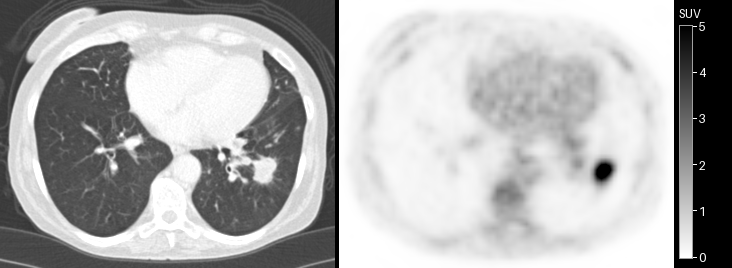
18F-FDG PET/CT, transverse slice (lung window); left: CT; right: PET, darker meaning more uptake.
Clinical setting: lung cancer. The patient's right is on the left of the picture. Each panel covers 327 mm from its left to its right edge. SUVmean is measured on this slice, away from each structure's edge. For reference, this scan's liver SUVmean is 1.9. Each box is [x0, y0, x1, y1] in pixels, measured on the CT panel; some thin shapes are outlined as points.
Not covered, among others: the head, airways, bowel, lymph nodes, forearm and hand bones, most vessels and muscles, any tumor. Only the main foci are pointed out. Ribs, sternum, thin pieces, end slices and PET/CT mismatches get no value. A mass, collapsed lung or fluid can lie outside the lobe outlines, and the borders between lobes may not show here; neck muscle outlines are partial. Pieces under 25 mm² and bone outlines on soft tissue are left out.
The slice passes through the chest.
[{"structure": "left lower lobe", "location": "[190, 99, 305, 235]", "uptake": "SUVmean 0.3, well below the liver"}, {"structure": "right lower lobe", "location": "[35, 100, 172, 236]", "uptake": "SUVmean 0.3, well below the liver"}, {"structure": "right middle lobe", "location": "[39, 42, 132, 115]", "uptake": "SUVmean 0.2, well below the liver"}, {"structure": "left upper lobe", "location": "outline 264,51 294,77 300,98 293,99 269,118 250,125 260,116 269,98 270,76 264,65", "uptake": "SUVmean 0.3, well below the liver"}, {"structure": "myocardium", "location": "outline 233,56 252,57 262,63 268,76 268,98 260,115 237,135 228,139 210,139 206,132 228,128 252,110 261,90 258,72 252,65 238,62 224,70 211,87 193,96 185,107 183,94 212,66", "uptake": "SUVmean 1.2, below the liver"}, {"structure": "left atrium", "location": "[161, 109, 202, 139]", "uptake": "SUVmean 1.3, below the liver"}, {"structure": "right atrium", "location": "[124, 63, 180, 125]", "uptake": "SUVmean 1.4, below the liver"}, {"structure": "left ventricle", "location": "[186, 63, 260, 131]", "uptake": "SUVmean 1.5, below the liver"}, {"structure": "right ventricle", "location": "[150, 45, 231, 96]", "uptake": "SUVmean 1.2, below the liver"}, {"structure": "aorta", "location": "[173, 156, 200, 182]", "uptake": "SUVmean 1.4, below the liver"}, {"structure": "left deep back muscles", "location": "[175, 233, 209, 250]", "uptake": "SUVmean 0.9"}, {"structure": "right deep back muscles", "location": "[132, 233, 166, 250]", "uptake": "SUVmean 0.9"}, {"structure": "vertebrae (parts of two levels)", "location": "[139, 179, 199, 238] and [167, 233, 173, 246]", "uptake": "SUVmean 2.0"}, {"structure": "right ribs", "location": "[61, 46, 69, 56] and [29, 97, 37, 122] and [33, 160, 48, 198] and outline 139,226 139,229 133,233 134,235 128,239 108,245 92,244 79,235 108,239 127,231 132,232"}, {"structure": "left ribs", "location": "[273, 51, 294, 70] and [304, 97, 312, 119] and [296, 154, 303, 187] and outline 197,225 205,230 211,229 215,233 229,237 249,236 263,232 249,241 230,244 209,238 200,231"}]
A focus of increased uptake lies in the left lung field, in or next to the left lower lobe, at [255, 160, 274, 182]; peak above SUV 5, the top of the scale.